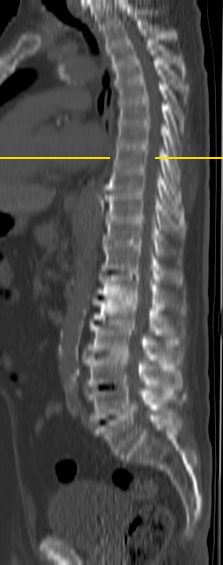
The yellow line on this side view shows where the following axial slice lies.
The line runs through the body of T8.
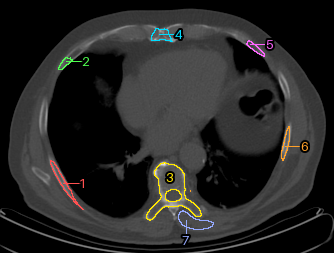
CT, axial slice, bone window.
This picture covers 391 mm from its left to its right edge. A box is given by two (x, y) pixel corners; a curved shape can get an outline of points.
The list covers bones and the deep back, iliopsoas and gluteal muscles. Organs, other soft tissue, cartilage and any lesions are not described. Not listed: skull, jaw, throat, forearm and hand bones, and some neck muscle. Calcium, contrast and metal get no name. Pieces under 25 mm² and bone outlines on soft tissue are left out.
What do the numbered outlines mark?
1: right 8th rib
2: right 6th rib
3: T8 vertebra
4: sternum
5: left 6th rib
6: left 8th rib
7: left deep back muscles
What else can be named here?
Part of T7: (169, 207)-(177, 215)
Left 7th rib: (279, 74)-(289, 99)
Right 7th rib: (40, 101)-(46, 134)
Right scapula: (32, 167)-(49, 184)
Right deep back muscles: (138, 212)-(171, 232)